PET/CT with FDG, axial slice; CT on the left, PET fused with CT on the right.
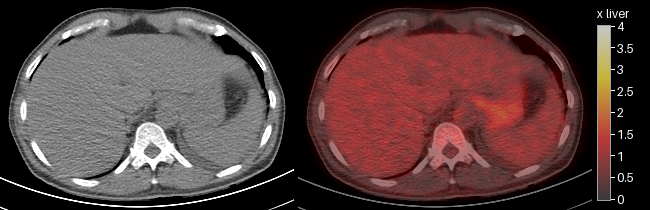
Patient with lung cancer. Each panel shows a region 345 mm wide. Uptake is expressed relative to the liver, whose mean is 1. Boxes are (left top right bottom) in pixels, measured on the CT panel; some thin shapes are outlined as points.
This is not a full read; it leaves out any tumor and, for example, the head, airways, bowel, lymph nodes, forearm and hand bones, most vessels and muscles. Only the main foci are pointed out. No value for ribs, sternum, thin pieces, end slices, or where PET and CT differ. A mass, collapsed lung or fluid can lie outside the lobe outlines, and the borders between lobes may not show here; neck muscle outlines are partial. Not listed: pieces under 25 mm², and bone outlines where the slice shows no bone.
Lower chest and upper abdomen.
The liver is at (26 34 234 175), mean uptake on this slice 1.0 times the whole liver's mean. Left lower lobe: (240 51 262 79). Left upper lobe at (217 37 243 53). Spleen, (184 89 264 162), mean uptake 1.0 times the liver's. Stomach, (167 78 224 129), mean uptake 1.3 times the liver's. Aorta, (156 107 179 128), mean uptake 0.8 times the liver's. Left deep back muscles (158 165 204 186): mean uptake 0.4 times the liver's. Right deep back muscles, (106 168 150 190), mean uptake 0.4 times the liver's. Vertebra (132 122 173 169): mean uptake 1.1 times the liver's. The right ribs are at (26 57 39 77) and (21 102 25 120) and (32 143 48 165) and (131 149 134 156) and (115 158 129 174) and (74 179 97 186). Left ribs at (252 52 265 70) and (269 91 275 107) and (261 126 270 146) and (169 145 190 166) and (217 166 240 176).